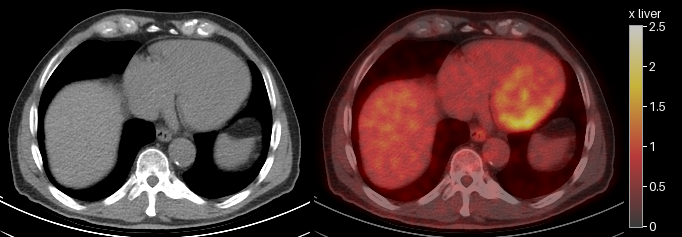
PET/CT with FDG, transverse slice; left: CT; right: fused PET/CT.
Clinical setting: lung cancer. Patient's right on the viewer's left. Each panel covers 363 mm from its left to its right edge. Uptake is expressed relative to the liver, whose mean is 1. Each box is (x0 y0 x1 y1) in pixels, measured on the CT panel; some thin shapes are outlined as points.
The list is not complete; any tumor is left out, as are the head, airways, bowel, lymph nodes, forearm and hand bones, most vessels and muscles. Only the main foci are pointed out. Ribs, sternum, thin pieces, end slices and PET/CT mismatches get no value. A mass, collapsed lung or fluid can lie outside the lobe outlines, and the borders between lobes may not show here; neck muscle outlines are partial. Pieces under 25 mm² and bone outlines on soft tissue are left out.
Lower chest and upper abdomen.
The liver is at (46 83 118 183), here 0.9 times the whole liver's mean. Lower lobe of the left lung, outline 266,115 270,118 269,145 264,163 255,178 241,190 221,197 205,197 194,192 183,177 196,160 198,148 194,137 202,133 218,133 211,152 211,160 216,167 229,173 247,170 260,158 263,149 260,120, about 0.3 x liver. Lower lobe of the right lung, outline 56,89 43,111 42,143 47,169 62,187 90,188 104,180 115,168 119,158 121,134 126,121 138,119 152,125 154,138 138,148 122,184 110,195 97,200 76,199 61,191 48,177 39,150 38,111 43,91, about 0.4 x liver. Middle lobe of the right lung (44 41 138 91): about 0.2 x liver. Upper lobe of the left lung at outline 256,66 263,80 268,99 271,115 271,129 271,118 268,114 263,115 260,119 258,119 253,117 254,115 252,108 251,114 249,111 248,114 247,112 245,112 245,109 249,105 250,101 251,103 253,101 253,87 254,91 257,79 and (252 63 254 75). Spleen (217 138 253 164): about 0.6 x liver. Heart muscle, outline 229,57 240,61 248,70 250,89 247,96 236,111 220,125 209,129 191,127 176,108 175,92 201,67, about 1.3 x liver. The right atrium is at (123 59 169 111), about 0.7 x liver. Left ventricle, (183 66 243 119), about 1.0 x liver. The right ventricle is at (151 41 231 92), about 0.7 x liver. The aorta is at (169 138 196 167), about 0.7 x liver. The IVC is at (129 104 157 119). Left paraspinal muscles (156 196 201 217): about 0.3 x liver. Right paraspinal muscles (108 196 146 216): about 0.4 x liver. Vertebrae (parts of two levels), (128 149 178 199) and (146 196 154 215), about 0.6 x liver. The right ribs are at outline 56,55 61,56 61,60 46,82 40,85 43,74 and (30 107 36 133) and (32 147 41 169) and outline 133,175 135,182 129,189 116,200 107,203 105,201 118,191 and outline 52,188 84,208 76,209 62,202 51,192 50,189. Left ribs: (263 72 275 105) and (271 124 280 148) and (259 158 272 181) and outline 171,173 202,202 196,202 181,196 170,179 and (217 192 248 207).